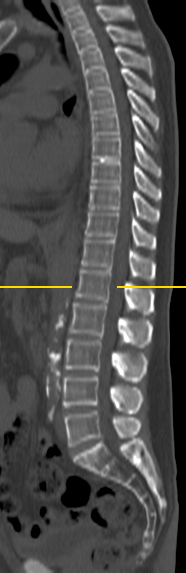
The yellow line on this side view shows where the following axial slice lies.
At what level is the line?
The line runs through the body of L1.
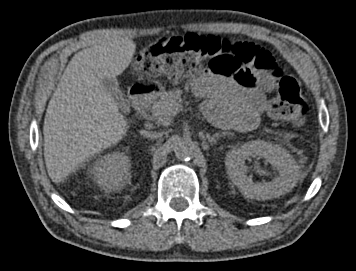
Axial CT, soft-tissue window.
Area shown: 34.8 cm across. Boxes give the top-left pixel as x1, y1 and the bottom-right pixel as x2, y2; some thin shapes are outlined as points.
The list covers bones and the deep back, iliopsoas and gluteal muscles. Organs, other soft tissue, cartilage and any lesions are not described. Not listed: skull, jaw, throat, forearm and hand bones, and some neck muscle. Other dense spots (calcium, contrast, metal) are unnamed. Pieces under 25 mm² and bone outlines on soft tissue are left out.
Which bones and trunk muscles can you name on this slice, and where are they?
[{"structure": "L1", "location": "x1=145 y1=165 x2=212 y2=229"}, {"structure": "left rib 10", "location": "x1=319 y1=100 x2=329 y2=130"}, {"structure": "left rib 11", "location": "x1=305 y1=177 x2=321 y2=198"}, {"structure": "left rib 12", "location": "x1=248 y1=217 x2=270 y2=224"}, {"structure": "right rib 10", "location": "x1=29 y1=119 x2=38 y2=148"}, {"structure": "right rib 11", "location": "x1=51 y1=194 x2=71 y2=212"}, {"structure": "right rib 12", "location": "x1=111 y1=220 x2=128 y2=225"}, {"structure": "left paraspinal muscles", "location": "x1=185 y1=216 x2=255 y2=249"}, {"structure": "right paraspinal muscles", "location": "x1=91 y1=220 x2=175 y2=247"}]